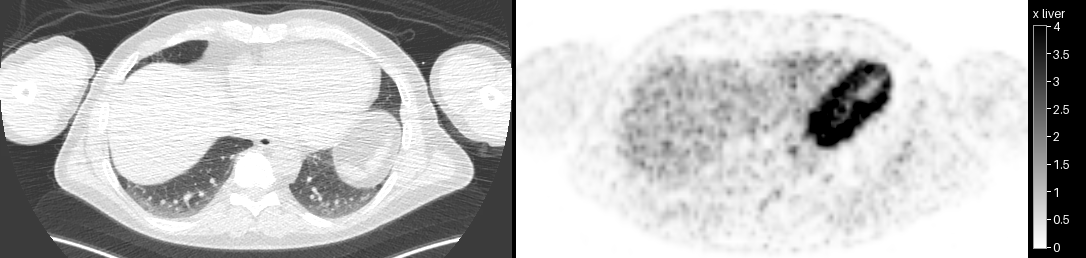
PET/CT with FDG, transverse slice (lung window); CT on the left, PET in inverted gray scale on the right.
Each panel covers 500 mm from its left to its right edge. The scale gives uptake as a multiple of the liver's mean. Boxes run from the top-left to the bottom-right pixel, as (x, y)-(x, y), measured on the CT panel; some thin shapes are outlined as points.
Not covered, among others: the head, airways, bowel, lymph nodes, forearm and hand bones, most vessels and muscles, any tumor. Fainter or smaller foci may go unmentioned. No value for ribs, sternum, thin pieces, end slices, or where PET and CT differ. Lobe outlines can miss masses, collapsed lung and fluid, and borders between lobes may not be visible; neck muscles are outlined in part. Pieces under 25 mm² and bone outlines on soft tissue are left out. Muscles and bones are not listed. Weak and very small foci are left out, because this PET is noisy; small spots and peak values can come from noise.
Level of the lung bases and upper abdomen.
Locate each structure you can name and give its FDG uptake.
Liver (110, 65)-(220, 180): here 1.1 times the whole liver's mean. Lower lobe of the left lung, (290, 150)-(389, 218) and (396, 119)-(401, 133), about 0.4 x liver. Lower lobe of the right lung, (110, 134)-(251, 219), about 0.5 x liver. Middle lobe of the right lung outline (199, 39) (212, 44) (201, 63) (189, 67) (150, 64) (126, 78) (133, 65) (143, 59) (166, 48): about 0.2 x liver. The upper lobe of the left lung is at (370, 71)-(401, 118). The spleen is at (347, 167)-(363, 176) and (370, 162)-(377, 167). Heart muscle, outline (345, 57) (356, 57) (370, 66) (373, 74) (370, 96) (353, 121) (333, 141) (306, 144) (295, 132) (314, 136) (325, 131) (360, 95) (366, 84) (365, 69) (348, 64) (332, 71) (310, 95) (294, 106) (288, 122) (283, 115) (284, 100) (324, 66), about 2.5 x liver. Right atrium, (234, 72)-(277, 127), about 1.0 x liver. Left ventricle, (289, 65)-(365, 135), about 3.6 x liver. Right ventricle (252, 46)-(344, 105): about 1.2 x liver. The aorta is at (273, 150)-(301, 176), about 0.9 x liver. IVC at (235, 116)-(257, 137).